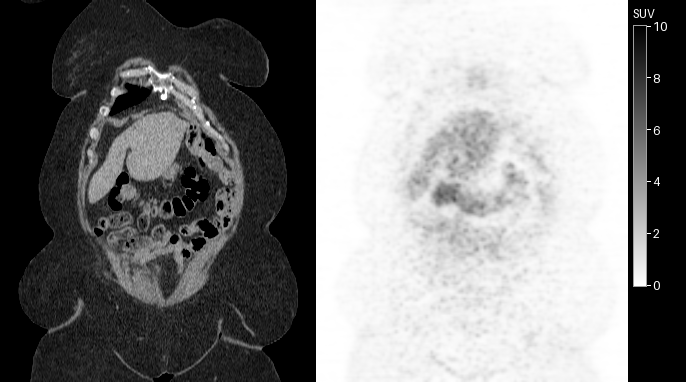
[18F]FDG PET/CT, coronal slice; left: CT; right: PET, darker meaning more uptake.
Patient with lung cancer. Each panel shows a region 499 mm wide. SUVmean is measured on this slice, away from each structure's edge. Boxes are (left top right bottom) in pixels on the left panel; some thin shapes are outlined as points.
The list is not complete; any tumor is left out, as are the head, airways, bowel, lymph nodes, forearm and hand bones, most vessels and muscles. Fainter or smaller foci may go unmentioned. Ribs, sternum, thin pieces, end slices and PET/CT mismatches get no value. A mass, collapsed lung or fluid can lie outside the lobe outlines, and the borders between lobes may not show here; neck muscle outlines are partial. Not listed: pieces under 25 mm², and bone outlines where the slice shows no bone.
The plane lies in the front part of the trunk.
Outlined structures:
- Liver: (88 112 187 201); mean SUV 3.0
- Middle lobe of the right lung: (110 92 146 113)
- Stomach with its contents: (162 167 176 177) and (185 124 195 134)
- Sternum: (149 67 171 98)
- Right ribs: (100 107 105 115) and (90 129 93 134)
Further areas of uptake in the abdomen or pelvis: (119 185 140 203) and (150 208 154 211); brightest of these: SUV up to 6.8 here.